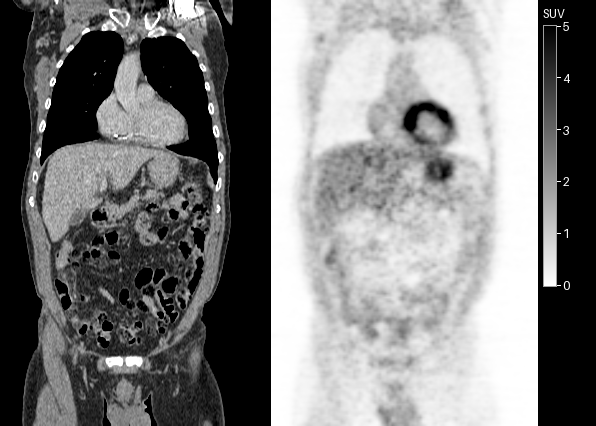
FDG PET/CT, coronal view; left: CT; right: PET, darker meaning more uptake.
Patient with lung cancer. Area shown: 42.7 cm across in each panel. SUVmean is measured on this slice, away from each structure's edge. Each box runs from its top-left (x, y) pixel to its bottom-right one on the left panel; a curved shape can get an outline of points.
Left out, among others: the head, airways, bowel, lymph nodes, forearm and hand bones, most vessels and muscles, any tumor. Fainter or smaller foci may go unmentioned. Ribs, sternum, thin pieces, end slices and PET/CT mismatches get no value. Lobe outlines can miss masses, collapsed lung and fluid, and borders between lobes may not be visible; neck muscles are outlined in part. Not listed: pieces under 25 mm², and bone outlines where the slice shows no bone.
The plane lies in the front part of the trunk.
The gallbladder is at (70, 210) to (85, 224), SUVmean 1.1, below the liver. Liver, (42, 143) to (162, 241), SUVmean 2.1. Left lower lobe outline (199, 135) (211, 135) (215, 143) (218, 160) (216, 181) (206, 160) (195, 155) (178, 153) (174, 149) (167, 147) (170, 145) (182, 145) (189, 139): SUVmean 0.3, well below the liver. The right lower lobe is at (40, 129) to (96, 162), SUVmean 0.3, well below the liver. The right middle lobe is at (45, 90) to (108, 132), SUVmean 0.4, well below the liver. Left upper lobe, (141, 38) to (211, 138), SUVmean 0.3, well below the liver. The right upper lobe is at (53, 32) to (121, 95), SUVmean 0.3, well below the liver. The pancreas is at (111, 193) to (138, 217) and (142, 190) to (163, 200), SUVmean 1.8, similar to the liver. Stomach, (148, 152) to (178, 187), SUVmean 3.3, above the liver. Myocardium, outline (152, 99) (168, 101) (183, 114) (186, 120) (187, 132) (186, 136) (176, 144) (149, 144) (136, 138) (132, 128) (132, 114) (139, 118) (145, 134) (152, 139) (160, 139) (161, 141) (176, 139) (180, 132) (181, 126) (177, 114) (166, 106) (158, 106) (150, 112) (142, 112) (142, 103), SUVmean 3.8, above the liver. Right atrium (95, 94) to (127, 138): SUVmean 1.5, below the liver. Left ventricle (133, 107) to (180, 140): SUVmean 2.6, above the liver. The right ventricle is at (122, 116) to (135, 140), SUVmean 1.6, below the liver. The aorta is at (114, 54) to (140, 112), SUVmean 1.4, below the liver. Right femoral artery: (73, 351) to (76, 363). Portal and splenic vein: (100, 180) to (106, 192) and (135, 203) to (139, 205). Main pulmonary artery (137, 83) to (153, 102): SUVmean 1.3, below the liver. The right iliopsoas is at (54, 330) to (64, 354). Left pubic bone near the pubic tubercle at (126, 355) to (141, 365). Right pubic bone near the pubic tubercle: (105, 357) to (122, 365). Left clavicle (144, 13) to (158, 29): SUVmean 1.5. Right clavicle, (109, 9) to (128, 25), SUVmean 1.5. Right ribs at (81, 28) to (88, 33) and (67, 45) to (72, 52) and (56, 60) to (61, 67) and (49, 77) to (54, 85) and (45, 98) to (49, 108) and (39, 120) to (44, 130) and (36, 146) to (40, 157) and (32, 171) to (36, 181) and (29, 197) to (31, 204). Left ribs: (177, 34) to (184, 40) and (192, 51) to (198, 55) and (200, 64) to (204, 70) and (205, 83) to (209, 89) and (208, 103) to (213, 113) and (213, 126) to (218, 136) and (218, 152) to (221, 160) and (216, 178) to (220, 189) and (217, 205) to (219, 211).